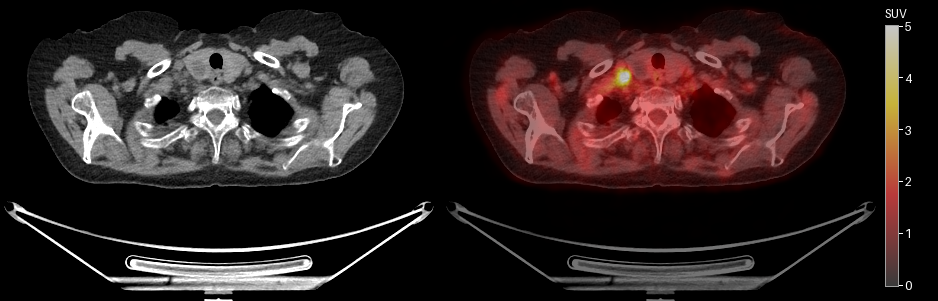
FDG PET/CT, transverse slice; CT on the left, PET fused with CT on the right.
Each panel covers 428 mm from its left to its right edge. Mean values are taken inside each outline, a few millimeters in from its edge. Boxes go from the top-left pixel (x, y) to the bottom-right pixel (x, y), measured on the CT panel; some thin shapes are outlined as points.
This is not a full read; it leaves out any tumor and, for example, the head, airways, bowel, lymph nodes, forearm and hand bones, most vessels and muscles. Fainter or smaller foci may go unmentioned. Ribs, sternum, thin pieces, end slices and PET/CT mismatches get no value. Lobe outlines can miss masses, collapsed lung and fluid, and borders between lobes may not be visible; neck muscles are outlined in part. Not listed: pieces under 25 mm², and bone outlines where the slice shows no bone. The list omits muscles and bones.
Lower neck and top of the chest.
On this slice:
Upper lobe of the left lung: (249, 86) to (290, 135); mean SUV 0.7
Upper lobe of the right lung: (156, 100) to (177, 121)
Left lobe of the thyroid: (216, 50) to (241, 82); mean SUV 1.3
Right lobe of the thyroid: (187, 49) to (214, 79); mean SUV 1.1
There is a focus of increased uptake in the lower neck or upper chest, right of the midline, next to the right lobe of the thyroid (peak above the display maximum of SUV 5), at (177, 72) to (186, 82).